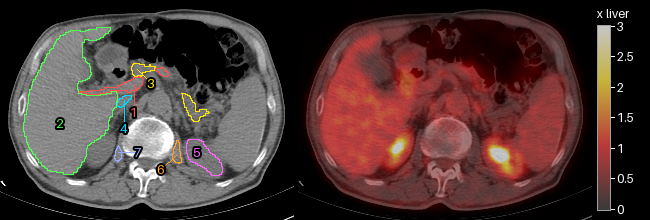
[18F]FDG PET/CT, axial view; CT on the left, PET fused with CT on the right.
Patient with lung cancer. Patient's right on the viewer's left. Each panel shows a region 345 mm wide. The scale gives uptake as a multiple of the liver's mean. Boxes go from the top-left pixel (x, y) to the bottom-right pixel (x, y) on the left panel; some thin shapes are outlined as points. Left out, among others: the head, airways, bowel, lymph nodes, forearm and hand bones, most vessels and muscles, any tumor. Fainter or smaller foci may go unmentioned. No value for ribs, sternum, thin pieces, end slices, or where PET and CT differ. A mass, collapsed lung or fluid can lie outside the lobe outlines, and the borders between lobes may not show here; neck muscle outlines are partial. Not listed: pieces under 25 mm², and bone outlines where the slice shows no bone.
Abdomen.
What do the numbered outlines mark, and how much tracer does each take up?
1: portal and splenic vein
2: liver, mean uptake on this slice 1.0 times the whole liver's mean
3: pancreas
4: inferior vena cava
5: left kidney, above 3 times the liver's mean, the top of the scale
6: left psoas
7: right psoas
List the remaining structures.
Left adrenal gland: (178, 107) to (189, 129)
Right adrenal gland: (113, 107) to (123, 120)
Right kidney: (87, 135) to (113, 166); mean uptake 2.1 times the liver's
Spleen: (209, 75) to (265, 170); mean uptake 0.7 times the liver's
Stomach: (97, 45) to (123, 69); mean uptake 0.7 times the liver's
Aorta: (147, 90) to (171, 113); mean uptake 0.7 times the liver's
Left deep back muscles: (149, 174) to (209, 202); mean uptake 0.3 times the liver's
Right deep back muscles: (85, 175) to (137, 199); mean uptake 0.3 times the liver's
Vertebrae (parts of two levels): (127, 117) to (172, 150) and (128, 151) to (144, 156) and (129, 162) to (136, 172) and (156, 164) to (164, 181) and (133, 168) to (157, 196); mean uptake 0.6 times the liver's
Right ribs: (18, 95) to (25, 114) and (27, 153) to (37, 167) and (67, 180) to (84, 184)
Left ribs: (254, 150) to (265, 166) and (216, 180) to (231, 186)
On PET there is increased uptake at (191, 146) to (211, 169), in or next to the left kidney (peak above 3 times the liver's mean, the top of the scale). Increased uptake in or close to the right kidney lies at (93, 139) to (106, 155); peak above 3 times the liver's mean, the top of the scale.